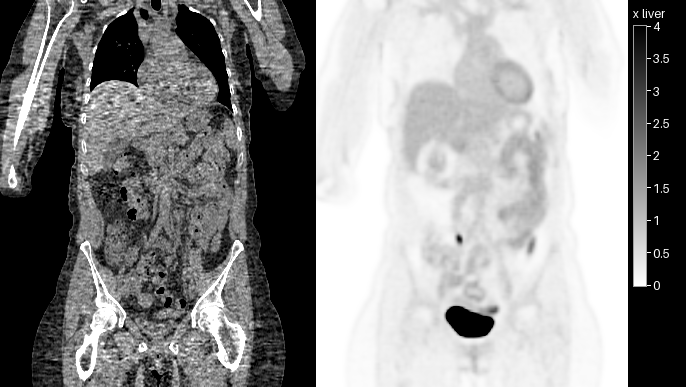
FDG PET/CT, coronal reformat; CT on the left, PET in inverted gray scale on the right.
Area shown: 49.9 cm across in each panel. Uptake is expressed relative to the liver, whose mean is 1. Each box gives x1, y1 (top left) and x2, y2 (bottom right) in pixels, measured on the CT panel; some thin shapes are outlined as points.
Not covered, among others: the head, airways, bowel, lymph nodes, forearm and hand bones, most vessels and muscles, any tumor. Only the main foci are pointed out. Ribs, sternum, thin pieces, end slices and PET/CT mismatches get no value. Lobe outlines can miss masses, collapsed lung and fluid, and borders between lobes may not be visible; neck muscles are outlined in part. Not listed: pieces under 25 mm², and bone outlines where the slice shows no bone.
The plane lies in the front part of the trunk.
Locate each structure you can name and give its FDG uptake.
Outlined structures:
Urinary bladder: x1=135 y1=317 x2=174 y2=335; peak above 4 times the liver's mean, the top of the scale
Gallbladder: x1=103 y1=139 x2=127 y2=169; mean uptake 0.5 times the liver's
Liver: x1=85 y1=82 x2=192 y2=176; here 1.0 times the whole liver's mean
Left lower lobe: x1=222 y1=103 x2=231 y2=110
Right middle lobe: x1=90 y1=57 x2=142 y2=88; mean uptake 0.2 times the liver's
Left upper lobe: x1=175 y1=6 x2=229 y2=102; mean uptake 0.2 times the liver's
Right upper lobe: x1=93 y1=9 x2=142 y2=62 and x1=138 y1=10 x2=148 y2=21; mean uptake 0.2 times the liver's
Pancreas: x1=143 y1=135 x2=169 y2=169 and x1=172 y1=126 x2=188 y2=146; mean uptake 0.8 times the liver's
Spleen: x1=224 y1=120 x2=234 y2=140; mean uptake 0.7 times the liver's
Stomach: x1=186 y1=111 x2=209 y2=131; mean uptake 0.6 times the liver's
Myocardium: outline 182,63 203,64 210,70 215,79 215,96 213,99 206,103 193,103 189,100 181,99 175,93 171,83 171,73 178,76 182,90 194,100 205,100 212,90 210,78 203,69 194,66 183,71 180,66; mean uptake 1.2 times the liver's
Right atrium: x1=136 y1=54 x2=164 y2=93; mean uptake 0.8 times the liver's
Left ventricle: x1=172 y1=66 x2=211 y2=99; mean uptake 0.9 times the liver's
Right ventricle: x1=155 y1=73 x2=178 y2=99; mean uptake 0.9 times the liver's
Aorta: x1=152 y1=22 x2=174 y2=68 and x1=158 y1=189 x2=170 y2=222; mean uptake 0.8 times the liver's
Left common iliac artery: x1=164 y1=221 x2=171 y2=238
Left iliac artery: x1=186 y1=268 x2=191 y2=280
Right iliac artery: outline 157,221 162,223 162,225 154,241 149,247 145,248 145,242 153,231 and x1=124 y1=273 x2=129 y2=283
Left iliac vein: x1=188 y1=281 x2=195 y2=297
Right iliac vein: x1=122 y1=284 x2=129 y2=298
Pulmonary artery: x1=167 y1=37 x2=185 y2=58; mean uptake 0.8 times the liver's
Left gluteus medius: x1=232 y1=252 x2=249 y2=317; mean uptake 0.3 times the liver's
Right gluteus medius: x1=65 y1=257 x2=83 y2=321; mean uptake 0.2 times the liver's
Left gluteus minimus: x1=223 y1=270 x2=236 y2=317; mean uptake 0.3 times the liver's
Right gluteus minimus: x1=82 y1=261 x2=93 y2=307; mean uptake 0.3 times the liver's
Left iliopsoas: x1=188 y1=249 x2=229 y2=294; mean uptake 0.3 times the liver's
Right iliopsoas: x1=94 y1=258 x2=121 y2=298; mean uptake 0.3 times the liver's
Left ilium and acetabulum: outline 235,239 241,243 243,248 229,265 220,289 219,297 223,305 219,308 206,308 201,314 197,314 194,320 194,327 192,327 192,309 200,296 207,291 227,266; mean uptake 0.5 times the liver's
Left pubic bone: x1=169 y1=342 x2=177 y2=354
Right ilium and acetabulum: outline 85,240 89,243 93,264 107,292 125,312 126,321 121,327 119,327 118,320 115,320 109,311 98,308 96,305 96,284 94,283 88,259 80,248 80,245; mean uptake 0.5 times the liver's
Right pubic bone: x1=139 y1=342 x2=146 y2=352
Left femur: x1=197 y1=306 x2=245 y2=370; mean uptake 0.3 times the liver's
Right femur: x1=76 y1=308 x2=116 y2=380; mean uptake 0.3 times the liver's
Left humerus: x1=244 y1=0 x2=260 y2=20; mean uptake 0.3 times the liver's
Right humerus: outline 46,0 72,0 72,9 70,14 60,23 54,35 13,149 19,111 48,20 and x1=8 y1=164 x2=15 y2=187; mean uptake 0.3 times the liver's
Right scapula: x1=80 y1=0 x2=86 y2=2
Right ribs: x1=116 y1=10 x2=126 y2=17 and x1=102 y1=25 x2=106 y2=33 and x1=93 y1=47 x2=95 y2=52 and x1=89 y1=63 x2=92 y2=69 and x1=86 y1=78 x2=90 y2=85 and x1=85 y1=94 x2=88 y2=102 and x1=82 y1=113 x2=84 y2=122 and x1=82 y1=141 x2=85 y2=151 and x1=80 y1=164 x2=86 y2=171
Left ribs: x1=190 y1=7 x2=199 y2=12 and x1=210 y1=19 x2=215 y2=24 and x1=218 y1=34 x2=221 y2=40 and x1=222 y1=50 x2=226 y2=56 and x1=226 y1=67 x2=229 y2=75 and x1=230 y1=85 x2=232 y2=93 and x1=232 y1=104 x2=236 y2=113 and x1=237 y1=128 x2=240 y2=140 and x1=238 y1=152 x2=242 y2=163
Increased uptake in or close to the urinary bladder lies at x1=129 y1=306 x2=177 y2=336; peak above 4 times the liver's mean, the top of the scale. The bladder's uptake reaches beyond its CT outline.
Further areas of uptake in the abdomen or pelvis: x1=140 y1=235 x2=145 y2=242 and x1=172 y1=308 x2=180 y2=313; brightest of these: peak uptake 3.8 times the liver's mean.